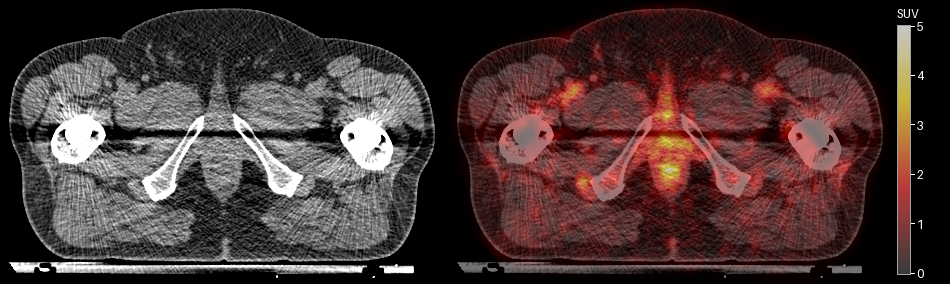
[18F]FDG PET/CT, axial view; CT on the left, PET fused with CT on the right.
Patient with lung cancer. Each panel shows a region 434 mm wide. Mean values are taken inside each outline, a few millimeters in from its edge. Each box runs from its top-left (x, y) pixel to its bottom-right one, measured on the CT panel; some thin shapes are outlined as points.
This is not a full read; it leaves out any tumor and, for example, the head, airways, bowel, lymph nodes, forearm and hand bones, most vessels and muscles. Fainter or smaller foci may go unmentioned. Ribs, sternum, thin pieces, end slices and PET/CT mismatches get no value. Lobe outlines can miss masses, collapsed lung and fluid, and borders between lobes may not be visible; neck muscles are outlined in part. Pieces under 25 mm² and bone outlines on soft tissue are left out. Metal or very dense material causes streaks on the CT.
The slice passes through the pelvis.
Left gluteus maximus (267, 185) to (390, 244): mean SUV 0.7. The right gluteus maximus is at (57, 176) to (191, 242), mean SUV 0.7. Left ischiopubic ramus and ischium, outline (234, 114) (251, 128) (272, 157) (299, 174) (299, 182) (291, 195) (270, 188) (263, 163) (235, 128), mean SUV 1.0. Right ischiopubic ramus and ischium, outline (201, 116) (202, 128) (177, 165) (173, 192) (162, 199) (150, 198) (143, 180) (169, 159) (183, 141) (189, 126), mean SUV 1.2. Left femur, (340, 117) to (392, 170), mean SUV 0.7. The right femur is at (51, 114) to (105, 164), mean SUV 0.7.